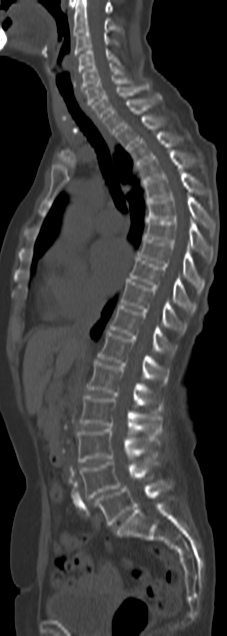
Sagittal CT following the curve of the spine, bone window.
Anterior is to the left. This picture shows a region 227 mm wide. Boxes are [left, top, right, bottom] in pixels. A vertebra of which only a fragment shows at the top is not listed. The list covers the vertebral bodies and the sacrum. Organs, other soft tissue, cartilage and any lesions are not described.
Vertebral bodies, top to bottom:
- C2: [72, 0, 88, 35] (only partly shown)
- C3: [77, 35, 90, 50]
- C4: [78, 52, 93, 68]
- C5: [83, 69, 98, 83]
- C6: [87, 84, 102, 98]
- C7: [94, 97, 110, 114]
- T1: [104, 114, 120, 128]
- T2: [116, 127, 135, 145]
- T3: [130, 143, 150, 161]
- T4: [140, 160, 162, 179]
- T5: [145, 178, 169, 198]
- T6: [148, 200, 175, 218]
- T7: [148, 220, 175, 241]
- T8: [142, 240, 172, 263]
- T9: [131, 261, 163, 284]
- T10: [122, 282, 155, 308]
- T11: [113, 309, 143, 335]
- T12: [101, 336, 132, 364]
- L1: [89, 365, 121, 392]
- L2: [81, 396, 113, 425]
- L3: [78, 429, 112, 460]
- L4: [81, 463, 118, 496]
- L5: [98, 489, 133, 520]
- Sacrum and coccyx: [116, 504, 203, 620]